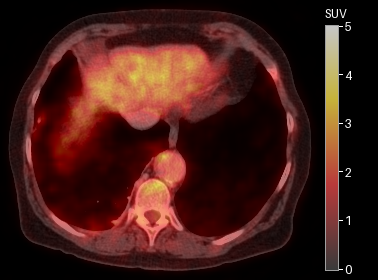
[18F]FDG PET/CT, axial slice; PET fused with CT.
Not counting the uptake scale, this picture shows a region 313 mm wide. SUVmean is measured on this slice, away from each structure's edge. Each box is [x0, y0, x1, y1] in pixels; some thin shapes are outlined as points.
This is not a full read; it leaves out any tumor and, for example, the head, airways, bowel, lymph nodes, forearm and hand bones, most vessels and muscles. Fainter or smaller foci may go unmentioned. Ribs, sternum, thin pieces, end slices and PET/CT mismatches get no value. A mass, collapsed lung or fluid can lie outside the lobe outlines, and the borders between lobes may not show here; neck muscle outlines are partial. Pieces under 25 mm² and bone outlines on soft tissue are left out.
Level of the lung bases and upper abdomen.
Structures:
- Liver: [76, 46, 208, 117]; SUVmean 2.5
- Left lower lobe: [175, 93, 286, 236]; SUVmean 0.4
- Right lower lobe: [32, 100, 168, 229]; SUVmean 0.7
- Left upper lobe: [252, 66, 277, 96]
- Aorta: [156, 152, 186, 182]; SUVmean 2.0
- Inferior vena cava: [124, 107, 159, 129]; SUVmean 1.4
- Left deep back muscles: [156, 232, 203, 256]; SUVmean 0.9
- Right deep back muscles: [95, 229, 145, 251]; SUVmean 1.0
- Vertebrae (parts of two levels): [135, 180, 169, 223] and [140, 223, 166, 245]; SUVmean 3.0
- Right ribs: [32, 90, 38, 105] and [26, 138, 31, 163] and [128, 209, 134, 221] and [53, 217, 85, 236]
- Left ribs: [267, 64, 277, 79] and [287, 113, 292, 131] and [277, 163, 289, 191] and [168, 208, 182, 229] and [212, 230, 240, 243]